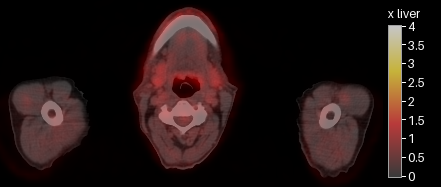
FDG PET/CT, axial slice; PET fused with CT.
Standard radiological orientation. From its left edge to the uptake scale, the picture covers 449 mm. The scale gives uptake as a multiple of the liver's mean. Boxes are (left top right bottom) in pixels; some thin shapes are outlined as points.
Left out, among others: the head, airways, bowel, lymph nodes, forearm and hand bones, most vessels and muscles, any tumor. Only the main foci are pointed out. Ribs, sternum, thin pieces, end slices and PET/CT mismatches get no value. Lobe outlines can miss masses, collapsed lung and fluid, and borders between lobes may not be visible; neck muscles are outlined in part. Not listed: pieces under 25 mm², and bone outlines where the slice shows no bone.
Level of the middle cervical spine.
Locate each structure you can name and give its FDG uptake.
Outlined structures:
Left humerus: (320 103 340 127); mean uptake 0.3 times the liver's
Right humerus: (41 101 62 125); mean uptake 0.5 times the liver's
Cervical vertebra: (159 100 205 133); mean uptake 0.6 times the liver's